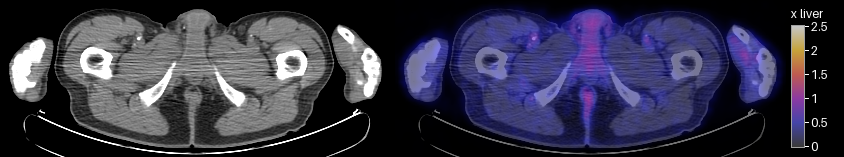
PET/CT with FDG, axial view; left: CT; right: fused PET/CT.
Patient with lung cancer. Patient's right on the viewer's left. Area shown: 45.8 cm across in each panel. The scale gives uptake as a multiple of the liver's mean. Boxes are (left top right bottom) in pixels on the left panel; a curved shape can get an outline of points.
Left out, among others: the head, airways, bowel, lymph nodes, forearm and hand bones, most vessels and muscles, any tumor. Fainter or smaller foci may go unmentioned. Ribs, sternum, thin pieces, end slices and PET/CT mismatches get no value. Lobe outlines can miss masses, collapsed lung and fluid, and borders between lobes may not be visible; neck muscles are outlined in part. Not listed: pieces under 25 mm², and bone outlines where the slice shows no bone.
The slice passes through the pelvis.
The left gluteus maximus is at (217 87 297 134), mean uptake 0.2 times the liver's. Right gluteus maximus, (88 87 166 133), mean uptake 0.3 times the liver's. Left inferior pubic (ischiopubic) ramus and ischium: outline 213,67 228,85 244,96 239,106 233,103 221,89. Right inferior pubic (ischiopubic) ramus and ischium, outline 173,63 175,63 174,70 159,97 148,106 144,105 139,94 156,85, mean uptake 0.4 times the liver's. The left femur is at (276 50 307 80), mean uptake 0.2 times the liver's. Right femur, (80 47 112 80), mean uptake 0.2 times the liver's.